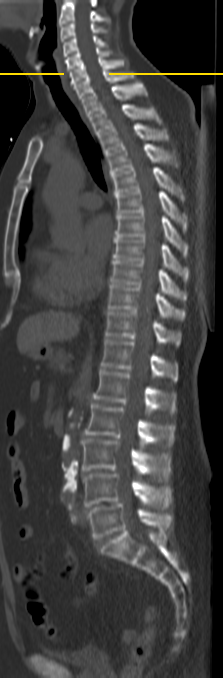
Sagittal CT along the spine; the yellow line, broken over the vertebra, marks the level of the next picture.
Level: C6.
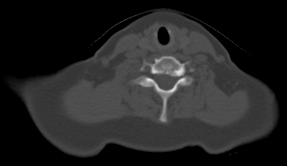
Transverse CT slice, bone window.
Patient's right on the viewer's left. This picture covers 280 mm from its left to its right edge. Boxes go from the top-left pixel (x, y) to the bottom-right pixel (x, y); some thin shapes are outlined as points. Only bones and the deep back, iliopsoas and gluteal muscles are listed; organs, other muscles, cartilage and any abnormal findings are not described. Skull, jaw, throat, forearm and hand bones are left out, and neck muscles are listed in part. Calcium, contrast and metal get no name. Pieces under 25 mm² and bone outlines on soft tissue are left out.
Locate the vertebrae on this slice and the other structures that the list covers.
[{"structure": "C6 vertebra", "location": "(140, 56) to (193, 75)"}, {"structure": "part of C7", "location": "outline (184, 72) (192, 81) (189, 84) (179, 84) (167, 98) (164, 121) (160, 120) (163, 112) (162, 96) (153, 86) (131, 83) (139, 76) (145, 76) (153, 79) (160, 89) (170, 90) (180, 78) (185, 77)"}, {"structure": "left deep back muscles (part)", "location": "(173, 92) to (199, 115)"}, {"structure": "right deep back muscles (part)", "location": "(128, 90) to (156, 115)"}]